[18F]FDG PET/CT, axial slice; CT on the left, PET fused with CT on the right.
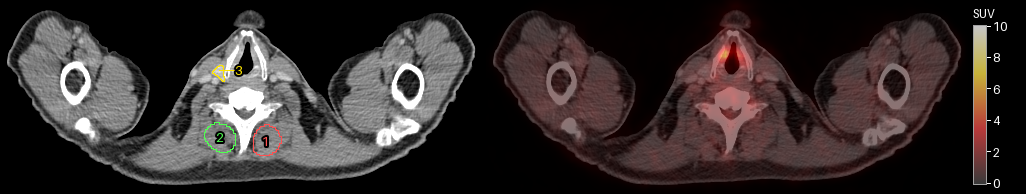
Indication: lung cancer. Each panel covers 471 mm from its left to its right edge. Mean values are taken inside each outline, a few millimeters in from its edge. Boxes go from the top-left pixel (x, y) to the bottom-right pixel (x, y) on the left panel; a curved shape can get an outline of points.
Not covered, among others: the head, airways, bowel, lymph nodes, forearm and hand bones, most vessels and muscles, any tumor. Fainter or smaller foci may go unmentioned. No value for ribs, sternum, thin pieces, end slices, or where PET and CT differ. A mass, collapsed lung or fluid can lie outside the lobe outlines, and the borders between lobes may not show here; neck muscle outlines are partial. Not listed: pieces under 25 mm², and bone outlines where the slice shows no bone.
Level of the lower cervical spine.
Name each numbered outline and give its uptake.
1: left deep back muscles (part), SUVmean 0.9
2: right deep back muscles (part), SUVmean 0.9
3: right thyroid lobe
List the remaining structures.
Left clavicle: (376, 128) to (392, 145)
Left humerus: (391, 64) to (423, 110); SUVmean 0.4
Right humerus: (61, 62) to (90, 105); SUVmean 0.7
Left scapula: (390, 115) to (419, 139); SUVmean 0.7
Right scapula: (74, 118) to (94, 138)
Cervical vertebrae (parts of two levels): (230, 87) to (261, 105) and outline (259, 96) (263, 96) (260, 104) (278, 102) (279, 106) (255, 122) (246, 148) (240, 152) (240, 135) (234, 122) (214, 111) (210, 104) (218, 102) (230, 106) (232, 98) (239, 106) (231, 105) (233, 112) (244, 121) (256, 112) (255, 106) (248, 106); SUVmean 1.5
Focal uptake in the lower neck, near the midline, in front of the spine, at (232, 47) to (257, 62): peak SUV 6.1 in this picture.